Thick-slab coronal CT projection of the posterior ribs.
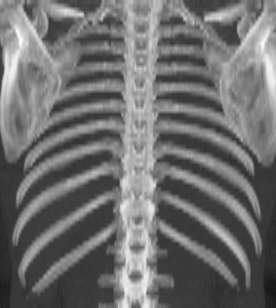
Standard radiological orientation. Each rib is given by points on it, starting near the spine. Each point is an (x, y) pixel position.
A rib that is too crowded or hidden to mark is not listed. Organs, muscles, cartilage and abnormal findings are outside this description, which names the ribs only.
Right rib 1: (114, 5)
Right rib 2: (113, 14) (91, 16) (70, 30)
Right rib 3: (112, 31) (91, 28)
Right rib 4: (112, 49) (91, 49)
Right rib 5: (111, 68) (90, 68)
Right rib 6: (110, 85) (89, 87) (68, 93)
Right rib 7: (109, 105) (88, 109) (67, 114)
Right rib 8: (109, 124) (88, 126) (67, 135)
Right rib 9: (108, 145) (87, 149) (66, 157)
Right rib 10: (108, 167) (87, 176) (66, 187)
Right rib 11: (107, 197) (86, 209) (65, 223)
Right rib 12: (107, 232) (86, 247) (65, 262)
Left rib 1: (173, 5) (190, 22)
Left rib 2: (171, 15) (193, 14) (211, 30)
Left rib 3: (170, 30) (191, 31)
Left rib 4: (170, 49) (191, 49)
Left rib 5: (169, 68) (190, 68) (209, 76)
Left rib 6: (168, 89) (189, 87) (209, 93)
Left rib 7: (167, 105) (188, 110) (209, 114)
Left rib 8: (167, 124) (188, 128) (209, 135)
Left rib 9: (167, 147) (187, 154) (208, 161)
Left rib 10: (166, 168) (187, 176) (207, 187)
Left rib 11: (165, 197) (186, 206) (207, 220)
Left rib 12: (165, 229) (186, 243) (206, 255)